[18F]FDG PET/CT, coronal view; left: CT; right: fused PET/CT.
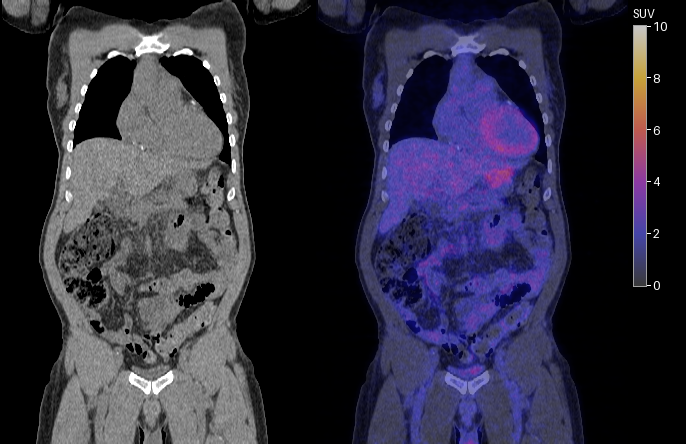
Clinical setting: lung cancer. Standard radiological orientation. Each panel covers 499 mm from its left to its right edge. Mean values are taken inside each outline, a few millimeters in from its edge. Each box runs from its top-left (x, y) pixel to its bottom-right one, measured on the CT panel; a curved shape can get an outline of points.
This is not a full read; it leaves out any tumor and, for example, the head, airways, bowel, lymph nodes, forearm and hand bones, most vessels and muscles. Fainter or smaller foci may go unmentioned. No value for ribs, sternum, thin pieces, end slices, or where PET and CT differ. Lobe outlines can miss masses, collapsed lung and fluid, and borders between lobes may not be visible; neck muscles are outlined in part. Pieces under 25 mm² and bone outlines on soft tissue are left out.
The plane lies in the middle of the trunk.
On this slice:
Bladder: (132, 365) to (168, 377); SUV up to 4.0 here
Gallbladder: (94, 202) to (102, 209)
Liver: (63, 139) to (188, 233); mean SUV 2.5
Middle lobe of the right lung: (74, 96) to (123, 143); mean SUV 0.6, well below the liver
Upper lobe of the left lung: outline (178, 56) (194, 58) (212, 79) (221, 110) (225, 116) (229, 144) (227, 162) (219, 156) (225, 140) (219, 127) (207, 115) (204, 107) (185, 89) (180, 79) (161, 65) (164, 58) (168, 60); mean SUV 0.6, well below the liver
Upper lobe of the right lung: (86, 58) to (134, 96); mean SUV 0.5, well below the liver
Pancreas: (129, 191) to (185, 220); mean SUV 2.2, similar to the liver
Stomach with its contents: (169, 167) to (196, 196); mean SUV 3.3, above the liver
Heart muscle: outline (182, 105) (196, 107) (217, 127) (221, 137) (221, 145) (213, 156) (205, 156) (204, 158) (203, 156) (192, 156) (191, 154) (183, 153) (169, 141) (164, 120) (169, 109) (181, 107); mean SUV 3.5, above the liver
Right atrium: (117, 94) to (148, 141); mean SUV 2.0, below the liver
Left ventricle: (179, 114) to (217, 153); mean SUV 2.5, similar to the liver
Right ventricle: (141, 118) to (185, 156); mean SUV 2.3, similar to the liver
Aorta: (133, 64) to (157, 108); mean SUV 2.0, below the liver
Left external iliac or femoral artery: (181, 348) to (189, 355)
Right external iliac or femoral artery: (113, 347) to (121, 355)
Left external iliac or femoral vein: (179, 354) to (190, 381); mean SUV 1.8, below the liver
Right external iliac or femoral vein: (112, 354) to (121, 372)
Pulmonary trunk: (159, 77) to (182, 108); mean SUV 2.3, similar to the liver
Left iliopsoas muscle: (190, 330) to (226, 392); mean SUV 0.8
Right iliopsoas muscle: (76, 333) to (112, 398); mean SUV 0.8
Left pubis: (152, 371) to (171, 394); mean SUV 1.6
Right pubis: (129, 373) to (149, 392); mean SUV 1.8
Sternum: (135, 36) to (167, 55)
Right ribs: (108, 52) to (119, 57) and (91, 69) to (96, 78) and (82, 86) to (86, 95) and (75, 105) to (81, 113) and (69, 122) to (75, 130) and (68, 141) to (72, 151) and (66, 167) to (69, 177) and (65, 191) to (69, 199)
Left ribs: (175, 49) to (190, 55) and (202, 62) to (208, 68) and (213, 77) to (218, 85) and (219, 94) to (224, 102) and (226, 114) to (231, 123) and (229, 135) to (234, 145) and (232, 159) to (234, 171) and (227, 187) to (234, 199)